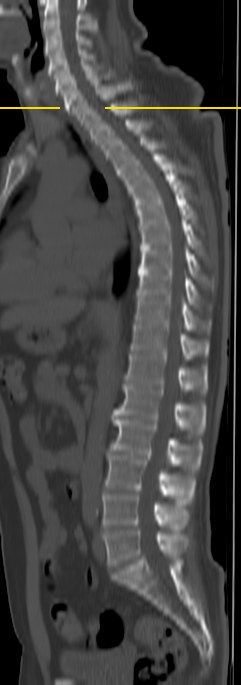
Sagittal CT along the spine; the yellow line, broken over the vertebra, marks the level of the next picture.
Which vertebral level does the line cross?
Level: C7.
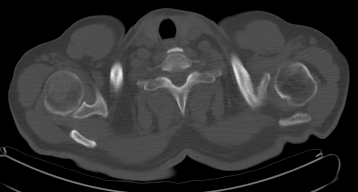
CT, axial slice, bone window.
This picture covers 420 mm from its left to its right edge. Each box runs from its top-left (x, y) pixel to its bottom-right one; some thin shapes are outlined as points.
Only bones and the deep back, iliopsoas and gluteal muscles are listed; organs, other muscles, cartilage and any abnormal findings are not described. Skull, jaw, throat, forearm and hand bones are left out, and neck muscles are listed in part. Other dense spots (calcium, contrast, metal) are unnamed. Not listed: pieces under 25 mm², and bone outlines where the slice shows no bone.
On this slice:
Part of C6: (168, 47) to (182, 52)
C7 vertebra: (157, 52) to (199, 71)
Part of T1: outline (192, 72) (207, 72) (214, 80) (191, 86) (183, 113) (168, 88) (144, 88) (147, 80) (158, 77) (165, 77) (173, 85) (180, 87)
Left 1st rib: (208, 70) to (221, 76)
Right 1st rib: (137, 80) to (145, 85)
Left clavicle: outline (234, 59) (246, 71) (256, 93) (269, 100) (268, 102) (257, 108) (248, 103) (235, 75)
Right clavicle: (111, 65) to (122, 90)
Left humerus: (274, 62) to (316, 106)
Right humerus: (44, 71) to (83, 116)
Left scapula: (280, 112) to (309, 125) and (255, 74) to (271, 100)
Right scapula: (71, 92) to (107, 118) and (69, 129) to (95, 147)
Left deep back muscles: (188, 86) to (209, 119)
Right deep back muscles: (149, 90) to (175, 122)